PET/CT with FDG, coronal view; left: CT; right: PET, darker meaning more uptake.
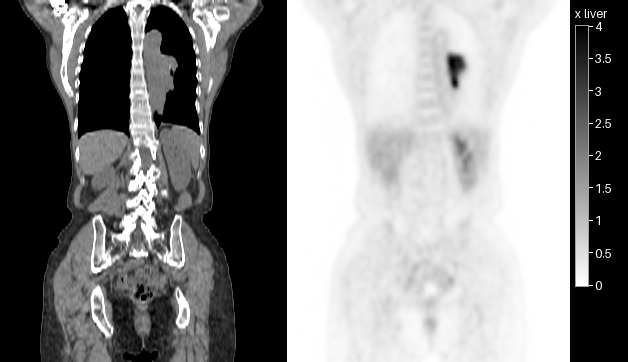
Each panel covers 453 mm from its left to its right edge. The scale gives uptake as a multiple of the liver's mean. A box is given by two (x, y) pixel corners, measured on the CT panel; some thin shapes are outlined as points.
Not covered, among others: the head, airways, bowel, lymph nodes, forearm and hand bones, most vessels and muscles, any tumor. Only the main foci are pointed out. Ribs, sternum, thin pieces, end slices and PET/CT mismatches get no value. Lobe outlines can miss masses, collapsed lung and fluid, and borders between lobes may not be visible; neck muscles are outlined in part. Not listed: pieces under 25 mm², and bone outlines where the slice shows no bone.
The plane lies in the back part of the trunk.
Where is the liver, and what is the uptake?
At (80, 131)-(126, 174); mean uptake on this slice 1.1 times the whole liver's mean.
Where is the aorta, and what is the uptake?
At (145, 31)-(165, 108); mean uptake 0.7 times the liver's.
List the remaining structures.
Right ilium: (91, 215)-(108, 274); mean uptake 0.5 times the liver's
Left ribs: (164, 0)-(180, 15) and (189, 28)-(194, 36) and (194, 44)-(197, 52) and (196, 59)-(199, 68) and (197, 72)-(200, 80) and (197, 87)-(199, 96) and (195, 100)-(199, 111) and (200, 122)-(202, 133) and (200, 147)-(204, 155)
Right humerus: (50, 0)-(66, 15)
Right lower lobe: (78, 44)-(131, 133); mean uptake 0.3 times the liver's
Left clavicle: (192, 0)-(213, 8)
Right upper lobe: (83, 9)-(130, 55); mean uptake 0.2 times the liver's
Right scapula: outline (67, 9) (81, 9) (82, 12) (83, 9) (86, 9) (87, 12) (85, 21) (78, 24) (77, 30) (74, 31) (71, 49) (66, 59) (66, 77) (68, 86) (72, 90) (72, 96) (68, 96) (61, 77) (65, 30) (62, 12) (66, 12); mean uptake 0.4 times the liver's
Pulmonary artery: (169, 59)-(175, 65)
Right clavicle: (80, 0)-(87, 2)
Left lower lobe: (154, 72)-(199, 133); mean uptake 0.3 times the liver's
Vertebrae (parts of 16 levels): (128, 0)-(138, 5) and (140, 0)-(155, 5) and (129, 6)-(146, 24) and (131, 22)-(144, 36) and (132, 34)-(142, 49) and (133, 50)-(141, 61) and (132, 59)-(142, 71) and (131, 72)-(144, 83) and (130, 84)-(147, 96) and (131, 97)-(149, 111) and (130, 112)-(153, 127) and (132, 128)-(157, 146) and (151, 147)-(155, 158) and (131, 150)-(139, 168) and (130, 162)-(159, 189) and (129, 181)-(133, 189) and (130, 184)-(157, 208) and (161, 190)-(166, 196) and (126, 200)-(129, 205) and (127, 203)-(155, 224) and (120, 215)-(134, 230) and (141, 218)-(155, 230); mean uptake 0.7 times the liver's
Right gluteus maximus: (53, 262)-(79, 311) and (75, 340)-(83, 361); mean uptake 0.4 times the liver's
Left gluteus maximus: (187, 247)-(213, 355); mean uptake 0.3 times the liver's
Right hip bone: (91, 287)-(112, 336); mean uptake 0.6 times the liver's
Left humerus: (213, 3)-(229, 24); mean uptake 0.2 times the liver's
Right ribs: (124, 9)-(127, 11) and (85, 28)-(90, 36) and (80, 44)-(84, 52) and (78, 56)-(82, 65) and (75, 69)-(79, 74) and (75, 78)-(78, 86) and (76, 94)-(78, 102) and (75, 119)-(77, 130) and (75, 147)-(78, 158) and (80, 178)-(83, 180)
Spleen: (173, 125)-(198, 168); mean uptake 0.9 times the liver's
Sacrum: (106, 234)-(128, 264) and (146, 234)-(167, 261) and (129, 247)-(147, 255); mean uptake 0.5 times the liver's
Right deep back muscles: (111, 187)-(129, 214)
Left kidney: (162, 131)-(191, 186); mean uptake 1.5 times the liver's
Right gluteus medius: (69, 222)-(92, 274); mean uptake 0.4 times the liver's
Left ischium: (176, 287)-(188, 330); mean uptake 0.4 times the liver's
Left upper lobe: (146, 6)-(196, 83); mean uptake 0.2 times the liver's
Right kidney: (92, 169)-(112, 186); mean uptake 1.1 times the liver's
Left ilium: (167, 215)-(184, 267); mean uptake 0.5 times the liver's
Left psoas: (159, 153)-(164, 168)
Left scapula: (193, 6)-(219, 49) and (215, 0)-(226, 5) and (209, 81)-(211, 89); mean uptake 0.3 times the liver's
Left gluteus medius: (182, 222)-(196, 261); mean uptake 0.3 times the liver's
On PET there is increased uptake at (170, 140)-(177, 152), in or next to the left kidney (peak uptake 2.3 times the liver's mean).
An area of increased uptake lies in the chest, left of the midline, next to the left upper lobe and the aorta, covering (159, 53)-(178, 89); peak above 4 times the liver's mean, the top of the scale.